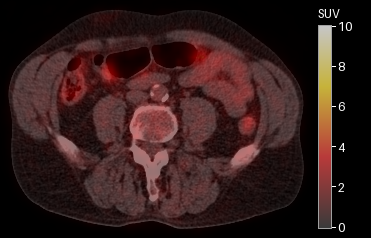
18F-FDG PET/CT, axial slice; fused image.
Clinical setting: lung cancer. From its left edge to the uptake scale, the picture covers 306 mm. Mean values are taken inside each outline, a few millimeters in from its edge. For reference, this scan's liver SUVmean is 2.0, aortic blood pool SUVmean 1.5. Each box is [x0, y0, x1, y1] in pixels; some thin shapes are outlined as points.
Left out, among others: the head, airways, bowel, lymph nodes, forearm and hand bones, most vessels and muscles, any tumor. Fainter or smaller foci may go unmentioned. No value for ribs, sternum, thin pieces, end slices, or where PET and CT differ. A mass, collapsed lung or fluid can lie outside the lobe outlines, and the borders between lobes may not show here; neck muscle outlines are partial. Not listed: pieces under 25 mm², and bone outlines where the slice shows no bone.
Lower abdomen, at the iliac crests.
Aorta: [152, 85, 165, 98]. Inferior vena cava: [126, 90, 146, 103]. The left deep back muscles are at [163, 162, 217, 213], SUVmean 0.9. The right deep back muscles are at [87, 162, 143, 212], SUVmean 0.8. Left psoas, [183, 99, 214, 144], SUVmean 1.1. Right psoas, [95, 96, 125, 141], SUVmean 1.1. Left ilium: [229, 140, 259, 169]. Right ilium: outline 47,127 76,145 79,150 77,161 67,156 58,147 55,136 49,132. The vertebra is at [129, 107, 177, 141] and outline 134,145 148,156 150,162 158,153 165,151 166,163 154,179 159,190 154,200 149,198 146,170 135,161 134,151 130,149, SUVmean 1.8.